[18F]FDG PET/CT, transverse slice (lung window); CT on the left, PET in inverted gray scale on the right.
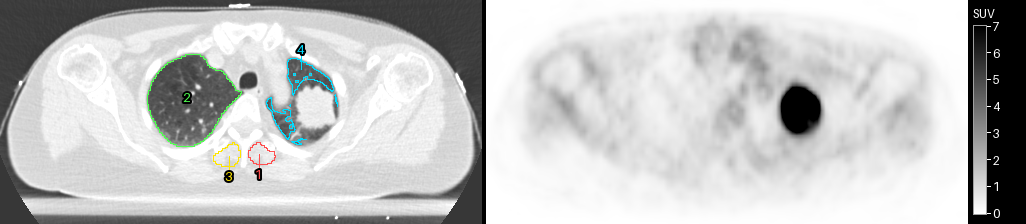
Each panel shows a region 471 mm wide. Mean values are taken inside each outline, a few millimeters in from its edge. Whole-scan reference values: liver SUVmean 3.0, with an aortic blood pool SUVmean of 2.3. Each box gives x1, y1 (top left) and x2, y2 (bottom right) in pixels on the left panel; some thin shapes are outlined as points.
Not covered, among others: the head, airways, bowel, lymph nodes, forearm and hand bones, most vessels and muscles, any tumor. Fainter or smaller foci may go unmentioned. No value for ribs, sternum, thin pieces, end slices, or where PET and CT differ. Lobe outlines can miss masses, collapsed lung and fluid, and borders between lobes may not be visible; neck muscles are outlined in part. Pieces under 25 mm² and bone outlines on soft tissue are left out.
The slice passes through the chest.
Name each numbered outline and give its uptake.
1: left deep back muscles, SUVmean 1.2
2: right upper lobe, SUVmean 0.6, well below the liver
3: right deep back muscles, SUVmean 1.0
4: left upper lobe
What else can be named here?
Aorta: x1=276 y1=84 x2=283 y2=89
Left clavicle: x1=263 y1=25 x2=284 y2=49; SUVmean 2.0
Right clavicle: x1=213 y1=27 x2=232 y2=52; SUVmean 1.6
Left humerus: x1=384 y1=53 x2=432 y2=101; SUVmean 0.6
Right humerus: x1=57 y1=44 x2=105 y2=92; SUVmean 0.9
Left scapula: outline 380,84 400,102 399,108 381,113 352,148 338,152 316,169 331,153 354,142 352,139 365,124 369,100 and x1=367 y1=56 x2=378 y2=68; SUVmean 0.9
Right scapula: outline 106,77 110,79 120,124 127,137 134,144 145,145 145,150 166,166 165,171 146,154 136,152 127,144 114,116 89,99 88,93; SUVmean 0.7
Sternum: x1=222 y1=23 x2=268 y2=42
Vertebrae (parts of two levels): x1=230 y1=94 x2=260 y2=121 and x1=228 y1=128 x2=238 y2=135 and x1=252 y1=130 x2=260 y2=135 and x1=233 y1=133 x2=261 y2=166 and x1=215 y1=139 x2=227 y2=150 and x1=264 y1=142 x2=274 y2=150; SUVmean 2.2
Right ribs: x1=178 y1=42 x2=204 y2=55 and x1=145 y1=61 x2=160 y2=80 and x1=142 y1=111 x2=150 y2=129 and outline 227,119 227,129 212,147 200,154 176,158 165,152 164,148 187,150 197,147 216,133
Left ribs: x1=290 y1=45 x2=317 y2=64 and x1=333 y1=76 x2=344 y2=95 and x1=330 y1=121 x2=341 y2=138 and x1=270 y1=134 x2=307 y2=157
A focus of increased uptake lies in the left lung field, in or next to the left upper lobe, at x1=294 y1=84 x2=334 y2=134; peak above SUV 7, the top of the scale.